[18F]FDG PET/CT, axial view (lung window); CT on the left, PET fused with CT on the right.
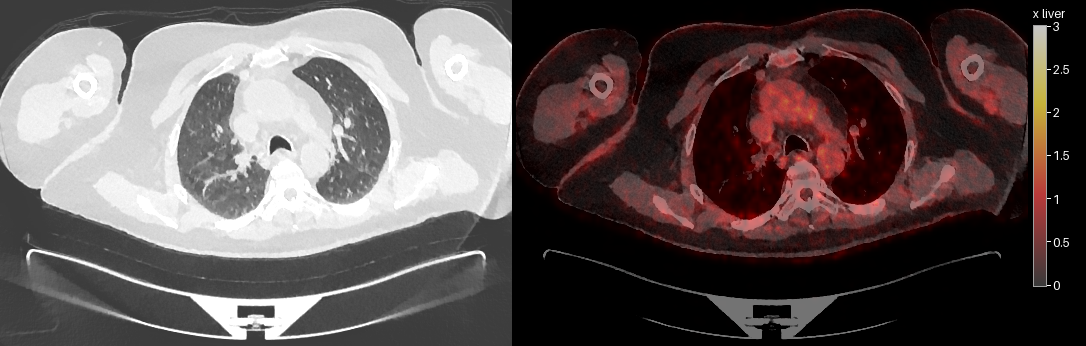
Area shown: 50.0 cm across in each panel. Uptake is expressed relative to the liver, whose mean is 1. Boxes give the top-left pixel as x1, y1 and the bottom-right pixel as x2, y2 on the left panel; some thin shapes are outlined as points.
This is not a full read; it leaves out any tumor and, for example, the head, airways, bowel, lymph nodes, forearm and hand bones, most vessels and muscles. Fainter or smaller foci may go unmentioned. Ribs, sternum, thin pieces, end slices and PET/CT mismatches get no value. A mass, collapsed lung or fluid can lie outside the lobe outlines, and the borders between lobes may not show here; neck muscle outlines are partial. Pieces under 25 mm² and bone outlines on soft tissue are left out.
The slice passes through the chest.
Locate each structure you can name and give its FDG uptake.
Structures:
Left lower lobe: x1=316 y1=171 x2=378 y2=203; mean uptake 0.3 times the liver's
Right lower lobe: x1=202 y1=181 x2=266 y2=219; mean uptake 0.4 times the liver's
Left upper lobe: x1=293 y1=57 x2=390 y2=176; mean uptake 0.2 times the liver's
Right upper lobe: x1=176 y1=72 x2=269 y2=205; mean uptake 0.3 times the liver's
Aorta: x1=244 y1=80 x2=291 y2=119 and x1=301 y1=143 x2=329 y2=177; mean uptake 0.9 times the liver's
Pulmonary artery: x1=295 y1=104 x2=325 y2=142
Left deep back muscles: x1=297 y1=209 x2=323 y2=226; mean uptake 0.6 times the liver's
Right deep back muscles: x1=261 y1=210 x2=290 y2=229; mean uptake 0.5 times the liver's
Left humerus: x1=445 y1=52 x2=467 y2=79; mean uptake 0.3 times the liver's
Right humerus: x1=72 y1=72 x2=95 y2=97; mean uptake 0.3 times the liver's
Left scapula: outline 430,164 438,168 438,174 430,182 425,183 412,199 403,205 396,206 398,201 410,197 418,190
Right scapula: outline 140,195 149,201 152,208 159,215 171,218 175,226 167,225 160,217 144,211 138,203
Sternum: x1=252 y1=49 x2=285 y2=66
Vertebrae (parts of two levels): x1=275 y1=160 x2=298 y2=171 and x1=262 y1=174 x2=321 y2=220; mean uptake 0.5 times the liver's
Right ribs: x1=200 y1=63 x2=223 y2=83 and x1=171 y1=124 x2=179 y2=154 and outline 271,182 275,192 260,215 245,225 230,230 215,226 217,221 235,220 253,211 267,194 and x1=174 y1=184 x2=185 y2=203
Left ribs: x1=315 y1=48 x2=339 y2=58 and x1=369 y1=81 x2=387 y2=106 and x1=389 y1=141 x2=397 y2=169 and outline 306,182 329,203 348,205 368,200 367,206 362,211 348,213 329,210 322,207 319,200 305,190